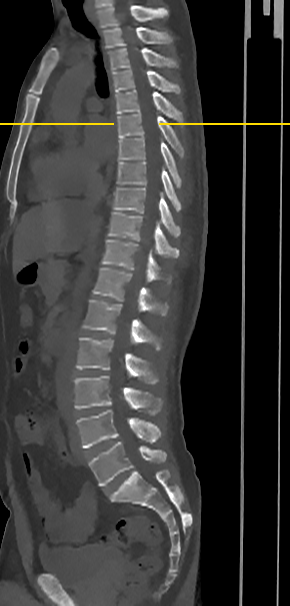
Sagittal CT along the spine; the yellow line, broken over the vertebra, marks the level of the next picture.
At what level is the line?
The line crosses the T6 vertebral body.
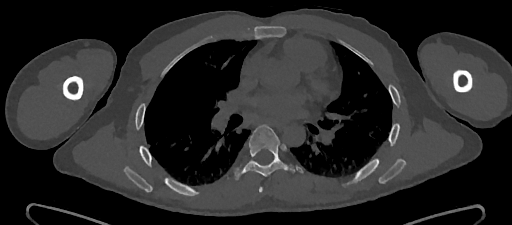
Transverse CT slice, bone window.
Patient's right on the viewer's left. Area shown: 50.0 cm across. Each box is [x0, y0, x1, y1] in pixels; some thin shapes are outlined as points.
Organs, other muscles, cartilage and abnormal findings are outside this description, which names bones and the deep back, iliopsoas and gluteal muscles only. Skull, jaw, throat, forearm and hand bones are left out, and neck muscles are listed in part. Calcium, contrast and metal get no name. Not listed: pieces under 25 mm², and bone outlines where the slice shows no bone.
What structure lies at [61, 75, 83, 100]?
Right humerus.
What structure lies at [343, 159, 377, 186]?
Left 6th rib.
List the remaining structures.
Left scapula: [379, 159, 404, 183]
Right 5th rib: [140, 146, 151, 167]
Right 6th rib: [164, 179, 199, 195]
Right scapula: [126, 168, 151, 190]
Left 5th rib: [389, 123, 399, 145]
Right deep back muscles: [223, 173, 259, 199]
Left humerus: [453, 69, 473, 92]
Left 4th rib: [389, 85, 399, 107]
Left deep back muscles: [269, 173, 308, 196]
Right 3rd rib: [161, 36, 213, 76]
Left 3rd rib: [340, 40, 373, 65]
T6 vertebra: [249, 125, 278, 155] and [244, 161, 284, 177]
Right 4th rib: [135, 103, 145, 130]
Sternum: [253, 25, 285, 38]